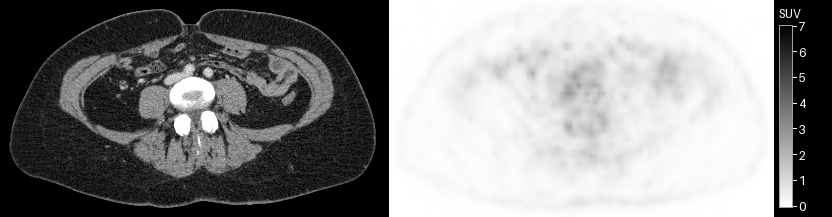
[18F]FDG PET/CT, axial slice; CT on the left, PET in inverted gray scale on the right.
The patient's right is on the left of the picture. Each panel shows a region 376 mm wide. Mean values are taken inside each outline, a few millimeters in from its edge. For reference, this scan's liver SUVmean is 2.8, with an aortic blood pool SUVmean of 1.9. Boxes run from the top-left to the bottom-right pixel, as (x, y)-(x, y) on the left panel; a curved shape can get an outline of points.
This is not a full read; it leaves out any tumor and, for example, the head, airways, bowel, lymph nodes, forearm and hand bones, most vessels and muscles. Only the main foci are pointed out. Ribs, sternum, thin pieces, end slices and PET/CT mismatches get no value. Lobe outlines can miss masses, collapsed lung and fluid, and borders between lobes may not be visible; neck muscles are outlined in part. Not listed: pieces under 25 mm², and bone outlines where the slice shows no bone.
Abdomen.
[{"structure": "left common iliac artery", "location": "(203, 68)-(212, 77)"}, {"structure": "right common iliac artery", "location": "(185, 64)-(195, 73)"}, {"structure": "right common iliac vein", "location": "(170, 74)-(179, 81)"}, {"structure": "left deep back muscles", "location": "(205, 130)-(256, 170)", "uptake": "SUVmean 0.7"}, {"structure": "right deep back muscles", "location": "(136, 133)-(193, 174)", "uptake": "SUVmean 0.7"}, {"structure": "left psoas", "location": "(216, 79)-(245, 112)", "uptake": "SUVmean 0.7"}, {"structure": "right psoas", "location": "(140, 87)-(167, 118)", "uptake": "SUVmean 0.7"}, {"structure": "vertebrae (parts of two levels)", "location": "(170, 78)-(213, 103) and (202, 111)-(216, 130) and (174, 114)-(189, 133) and (202, 118)-(210, 130) and (180, 121)-(189, 133)"}]